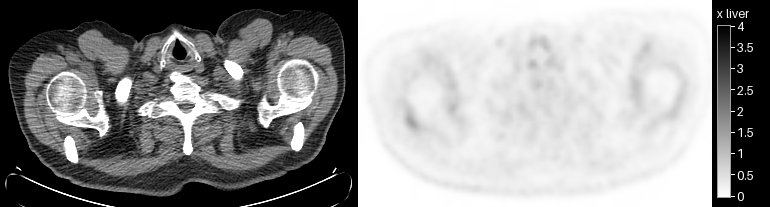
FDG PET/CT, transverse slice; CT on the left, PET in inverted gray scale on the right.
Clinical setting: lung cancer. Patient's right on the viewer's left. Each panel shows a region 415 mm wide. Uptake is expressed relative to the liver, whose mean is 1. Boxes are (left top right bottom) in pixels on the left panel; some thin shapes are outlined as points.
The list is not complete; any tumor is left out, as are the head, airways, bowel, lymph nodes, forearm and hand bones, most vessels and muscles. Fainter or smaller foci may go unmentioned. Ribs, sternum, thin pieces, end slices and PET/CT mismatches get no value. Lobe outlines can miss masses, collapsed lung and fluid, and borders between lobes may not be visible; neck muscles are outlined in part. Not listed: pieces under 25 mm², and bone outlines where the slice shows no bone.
The slice passes through the thoracic inlet.
The left paraspinal muscles are at (194 116 218 149), about 0.4 x liver. The right paraspinal muscles are at (154 118 181 149), about 0.5 x liver. Left clavicle at (224 60 241 78). Right clavicle: (116 78 130 101). The left humerus is at (278 60 317 103), about 0.3 x liver. Right humerus (46 72 86 118): about 0.2 x liver. The left scapula is at (260 95 308 126) and (291 123 304 150), about 0.5 x liver. Right scapula, outline 98,92 108,124 102,135 93,127 75,126 59,119 72,116 84,107 94,117 100,109 96,96 and (64 136 77 162), about 0.4 x liver. The vertebrae (parts of two levels) are at (171 73 199 99) and outline 195,98 217,105 219,111 204,112 195,118 190,127 191,151 186,153 185,132 181,121 172,114 154,118 149,113 156,105 172,102 181,113 187,115 196,105 193,100, about 0.6 x liver. Right rib: (138 102 154 115). Left rib: (210 94 238 108).